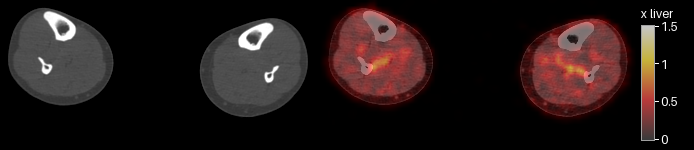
[18F]FDG PET/CT, axial slice (bone window); CT on the left, PET fused with CT on the right.
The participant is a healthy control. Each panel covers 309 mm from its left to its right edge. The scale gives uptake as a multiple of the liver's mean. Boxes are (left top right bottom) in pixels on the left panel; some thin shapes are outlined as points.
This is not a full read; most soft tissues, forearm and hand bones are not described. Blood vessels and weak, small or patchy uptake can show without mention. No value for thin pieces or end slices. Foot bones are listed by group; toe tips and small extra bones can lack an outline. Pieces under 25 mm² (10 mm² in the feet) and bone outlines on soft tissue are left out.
Lower legs.
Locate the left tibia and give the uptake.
At (237 22 273 51); about 0.1 x liver.
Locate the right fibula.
At (38 57 52 74).
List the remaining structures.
Left fibula: (264 65 278 82)
Right tibia: (43 10 76 41); about 0.1 x liver